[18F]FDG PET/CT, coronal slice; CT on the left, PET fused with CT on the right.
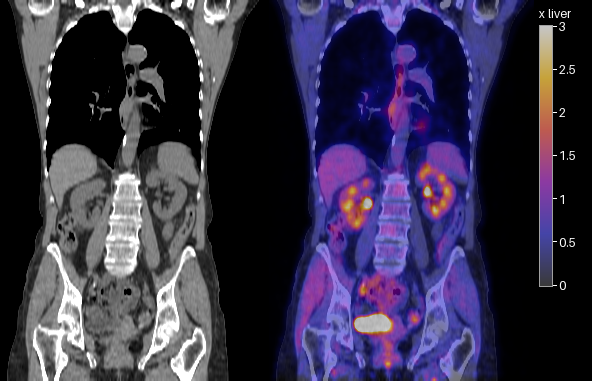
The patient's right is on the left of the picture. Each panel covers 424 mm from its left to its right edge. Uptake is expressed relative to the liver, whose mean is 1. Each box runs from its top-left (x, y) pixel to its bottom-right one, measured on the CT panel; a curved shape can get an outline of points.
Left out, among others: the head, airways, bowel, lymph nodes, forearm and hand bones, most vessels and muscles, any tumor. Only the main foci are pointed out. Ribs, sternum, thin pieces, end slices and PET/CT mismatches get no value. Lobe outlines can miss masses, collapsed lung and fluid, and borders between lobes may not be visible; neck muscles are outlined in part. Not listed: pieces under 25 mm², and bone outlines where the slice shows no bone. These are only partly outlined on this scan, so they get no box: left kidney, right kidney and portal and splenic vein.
The plane lies in the middle of the trunk.
Bladder, (91, 315) to (114, 330), peak above the display maximum of 3 x liver. The liver is at (49, 144) to (96, 208), here 1.0 times the whole liver's mean. Lower lobe of the left lung, (138, 75) to (200, 168) and (136, 87) to (146, 96), about 0.3 x liver. Lower lobe of the right lung (47, 69) to (125, 168): about 0.3 x liver. Upper lobe of the left lung, (128, 9) to (198, 80), about 0.2 x liver. Upper lobe of the right lung (51, 12) to (123, 90): about 0.2 x liver. The spleen is at (157, 141) to (197, 183), about 0.9 x liver. Left atrium at (124, 106) to (128, 111). Aorta, (122, 112) to (140, 165) and (128, 47) to (147, 61), about 0.7 x liver. Pulmonary artery (143, 72) to (163, 96): about 0.8 x liver. The left gluteus medius is at (181, 256) to (208, 327), about 0.7 x liver. Right gluteus medius (28, 253) to (55, 327): about 1.1 x liver. Left gluteus minimus at (174, 287) to (189, 327). Right gluteus minimus outline (58, 278) (63, 284) (63, 296) (55, 318) (52, 318) (47, 324) (43, 324) (42, 327) (40, 322) (50, 308) (55, 296): about 0.7 x liver. Left psoas muscle (142, 203) to (158, 268): about 0.4 x liver. Left iliopsoas muscle: (157, 262) to (176, 289). Right psoas muscle, (86, 200) to (109, 271), about 0.6 x liver. The right iliopsoas muscle is at (64, 262) to (84, 289), about 0.9 x liver. Left iliac bone, acetabulum and ischium, outline (187, 247) (192, 247) (194, 255) (190, 255) (183, 262) (173, 287) (173, 299) (178, 315) (177, 330) (172, 331) (168, 343) (162, 349) (158, 349) (157, 352) (152, 352) (148, 356) (141, 371) (138, 368) (138, 362) (141, 356) (148, 355) (152, 346) (157, 318) (157, 294) (165, 284) (169, 283) (179, 268) (182, 253), about 0.5 x liver. Right iliac bone and acetabulum, outline (49, 244) (56, 244) (58, 247) (67, 277) (80, 294) (83, 349) (71, 343) (71, 340) (68, 339) (70, 325) (61, 324) (58, 318) (61, 300) (64, 296) (64, 281) (59, 271) (58, 262) (53, 258) (52, 253) (48, 252) (47, 247), about 0.7 x liver. The right ischiopubic ramus and ischium are at (86, 353) to (96, 368). Sacrum, (107, 265) to (133, 274), about 0.8 x liver. Left clavicle at (172, 0) to (180, 8). Right clavicle: (75, 0) to (83, 8). The left femur is at (171, 328) to (205, 380) and (166, 328) to (176, 336), about 0.3 x liver. The right femur is at (33, 319) to (71, 380), about 0.4 x liver. The left humerus is at (204, 0) to (229, 21), about 0.2 x liver. Right humerus, (29, 0) to (53, 15), about 0.2 x liver. Left scapula: (204, 16) to (213, 24) and (188, 0) to (193, 8). Vertebrae (parts of 7 levels), (112, 0) to (144, 18) and (116, 19) to (131, 30) and (120, 175) to (133, 180) and (114, 181) to (140, 199) and (110, 203) to (141, 221) and (107, 222) to (140, 243) and (105, 244) to (137, 264), about 0.9 x liver. The right ribs are at (89, 3) to (110, 11) and (67, 22) to (76, 30) and (56, 37) to (60, 46) and (51, 53) to (54, 58) and (48, 66) to (51, 74) and (47, 81) to (50, 90) and (47, 97) to (50, 105) and (45, 116) to (48, 127) and (43, 141) to (45, 149) and (45, 169) to (47, 177). The left ribs are at (145, 0) to (161, 11) and (175, 22) to (183, 27) and (190, 37) to (194, 46) and (195, 50) to (198, 55) and (198, 59) to (202, 68) and (200, 75) to (203, 80) and (199, 91) to (202, 99) and (198, 109) to (201, 118) and (200, 131) to (202, 143) and (201, 159) to (203, 168).
On PET there is increased uptake at (85, 312) to (123, 333), in or next to the bladder (peak above the display maximum of 3 x liver). Increased uptake in or close to the left kidney lies at (152, 166) to (160, 177), (154, 187) to (162, 196) and (175, 187) to (180, 196); highest among them: peak above the display maximum of 3 x liver. Increased uptake in or close to the right kidney lies at (80, 187) to (85, 193) and (91, 197) to (103, 208); brightest of these: peak above the display maximum of 3 x liver.
There is also increased uptake at (74, 200) to (83, 211), (85, 215) to (91, 227), (92, 287) to (96, 293) and (80, 215) to (81, 218) (highest among them: up to 2.8 x liver).